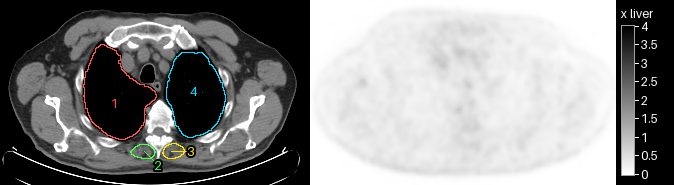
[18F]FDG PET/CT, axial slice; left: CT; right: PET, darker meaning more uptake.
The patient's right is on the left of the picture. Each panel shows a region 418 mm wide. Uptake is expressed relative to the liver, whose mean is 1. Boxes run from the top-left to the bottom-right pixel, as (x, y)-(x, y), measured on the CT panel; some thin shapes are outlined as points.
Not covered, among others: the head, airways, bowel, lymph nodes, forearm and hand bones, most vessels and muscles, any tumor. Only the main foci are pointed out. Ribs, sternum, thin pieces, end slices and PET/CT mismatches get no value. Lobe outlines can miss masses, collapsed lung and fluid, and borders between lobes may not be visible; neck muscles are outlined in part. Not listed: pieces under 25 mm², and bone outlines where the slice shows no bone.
The slice passes through the chest.
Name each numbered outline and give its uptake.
1: upper lobe of the right lung, about 0.3 x liver
2: right paraspinal muscles, about 0.4 x liver
3: left paraspinal muscles, about 0.5 x liver
4: upper lobe of the left lung, about 0.3 x liver
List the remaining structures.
Left clavicle: (164, 41)-(172, 48)
Right clavicle: (128, 41)-(136, 47)
Left scapula: outline (261, 94) (264, 96) (263, 102) (255, 109) (248, 126) (254, 146) (246, 148) (249, 140) (246, 131) (235, 129) (229, 131) (212, 151) (212, 145) (219, 142) (230, 128) (248, 118) (251, 97)
Right scapula: outline (46, 96) (59, 99) (58, 117) (61, 122) (67, 128) (74, 128) (93, 141) (99, 147) (96, 153) (91, 144) (77, 134) (68, 135) (65, 150) (56, 150) (54, 145) (64, 138) (64, 131) (57, 121) (55, 109) (45, 102)
Sternum: (124, 21)-(173, 40)
Vertebrae (parts of two levels): (151, 101)-(170, 112) and (148, 113)-(171, 132) and (146, 137)-(171, 155); about 0.6 x liver
Right ribs: (105, 39)-(115, 47) and (76, 69)-(82, 91) and (81, 116)-(90, 128) and (101, 138)-(117, 146)
Left ribs: (219, 69)-(227, 85) and (225, 102)-(231, 115) and (171, 121)-(177, 132) and (199, 131)-(217, 142)